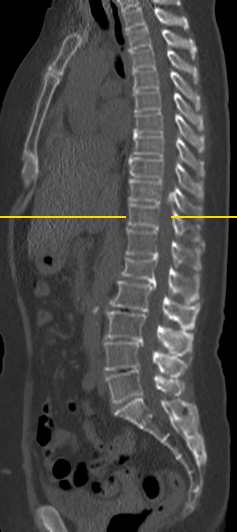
The yellow line on this side view shows where the following axial slice lies.
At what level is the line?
The slice is at T11.
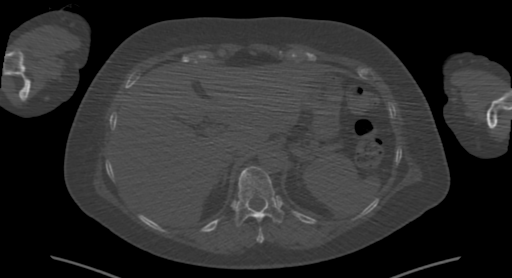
Transverse CT slice, bone window.
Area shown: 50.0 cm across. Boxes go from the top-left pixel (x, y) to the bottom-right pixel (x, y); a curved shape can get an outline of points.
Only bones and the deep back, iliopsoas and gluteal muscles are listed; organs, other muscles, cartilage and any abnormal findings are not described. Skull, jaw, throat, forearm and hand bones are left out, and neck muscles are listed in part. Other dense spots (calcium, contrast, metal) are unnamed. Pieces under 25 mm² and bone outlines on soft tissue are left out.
Labeled structures:
- Part of T10: (257, 228) to (263, 242)
- T11: (235, 166) to (283, 225)
- Left rib 7: (357, 68) to (371, 78)
- Left rib 8: (389, 103) to (394, 118)
- Left rib 9: (395, 146) to (400, 164)
- Left rib 10: (352, 199) to (379, 219)
- Left rib 11: (292, 211) to (316, 222) and (277, 197) to (282, 206)
- Right rib 7: (126, 72) to (139, 87)
- Right rib 8: (111, 112) to (116, 128)
- Right rib 9: (106, 160) to (114, 181)
- Right rib 10: (138, 214) to (165, 232)
- Right rib 11: (201, 220) to (218, 232) and (232, 201) to (236, 209)
- Left humerus: (486, 90) to (511, 128)
- Right humerus: (4, 50) to (30, 100)
- Left paraspinal muscles: (264, 219) to (323, 245)
- Right paraspinal muscles: (200, 222) to (254, 250)